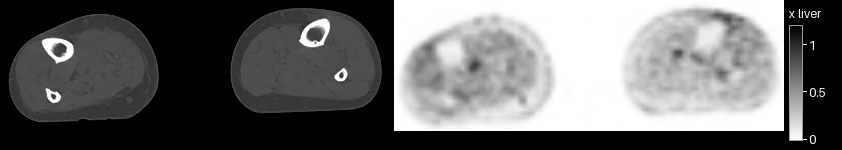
FDG PET/CT, axial slice (bone window); left: CT; right: PET, darker meaning more uptake.
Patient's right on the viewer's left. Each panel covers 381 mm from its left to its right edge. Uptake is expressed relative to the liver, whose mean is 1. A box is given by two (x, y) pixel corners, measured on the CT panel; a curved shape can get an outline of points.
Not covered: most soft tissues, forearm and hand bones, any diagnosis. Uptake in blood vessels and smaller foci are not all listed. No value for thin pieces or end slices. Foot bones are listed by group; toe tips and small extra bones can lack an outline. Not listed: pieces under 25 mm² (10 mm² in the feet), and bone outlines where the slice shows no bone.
Lower legs.
Left fibula: (334, 67)-(348, 81). The right fibula is at (45, 87)-(61, 103). The left tibia is at (299, 17)-(330, 47), mean uptake 0.1 times the liver's. Right tibia, (41, 36)-(73, 63), mean uptake 0.1 times the liver's.